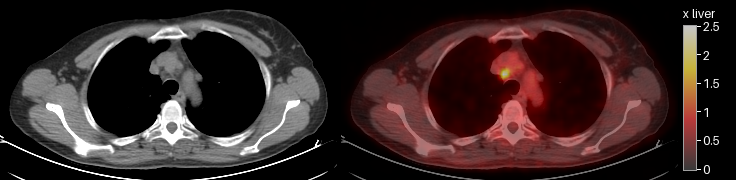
18F-FDG PET/CT, transverse slice; left: CT; right: fused PET/CT.
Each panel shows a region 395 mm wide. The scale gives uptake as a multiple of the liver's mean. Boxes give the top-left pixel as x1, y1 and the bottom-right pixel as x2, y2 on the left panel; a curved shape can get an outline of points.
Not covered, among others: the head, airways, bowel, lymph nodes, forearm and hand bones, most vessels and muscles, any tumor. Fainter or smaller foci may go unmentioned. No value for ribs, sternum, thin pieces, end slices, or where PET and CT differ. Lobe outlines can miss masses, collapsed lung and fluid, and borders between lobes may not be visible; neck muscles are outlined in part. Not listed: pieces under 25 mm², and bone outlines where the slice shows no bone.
Thoracic level.
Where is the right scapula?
Outline 48,103 61,107 66,123 80,138 97,145 110,144 112,149 92,148 85,154 77,152 73,137 60,118 47,108.
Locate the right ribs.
At x1=93 y1=42 x2=115 y2=70 and x1=85 y1=108 x2=96 y2=128 and outline 159,114 161,115 159,124 146,135 124,144 116,142 117,139 142,133 155,122.
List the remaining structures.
Left upper lobe: x1=183 y1=31 x2=263 y2=133; mean uptake 0.2 times the liver's
Right deep back muscles: x1=144 y1=139 x2=167 y2=155; mean uptake 0.4 times the liver's
Vertebrae (parts of two levels): x1=165 y1=101 x2=178 y2=108 and x1=146 y1=106 x2=196 y2=142
Left scapula: outline 293,100 297,100 298,103 286,111 284,120 275,130 260,140 257,150 242,153 244,148 255,144 262,136 281,122 287,103
Left ribs: x1=205 y1=25 x2=230 y2=36 and x1=260 y1=63 x2=269 y2=96 and x1=184 y1=117 x2=196 y2=130 and x1=212 y1=131 x2=249 y2=145
Right upper lobe: x1=88 y1=38 x2=169 y2=135; mean uptake 0.2 times the liver's
Left lower lobe: x1=197 y1=127 x2=231 y2=135
Sternum: x1=151 y1=26 x2=185 y2=39
Left deep back muscles: x1=175 y1=139 x2=201 y2=155; mean uptake 0.4 times the liver's
Focal uptake in the chest, near the midline, next to the right upper lobe, at x1=159 y1=69 x2=168 y2=78: peak above 2.5 times the liver's mean, the top of the scale.